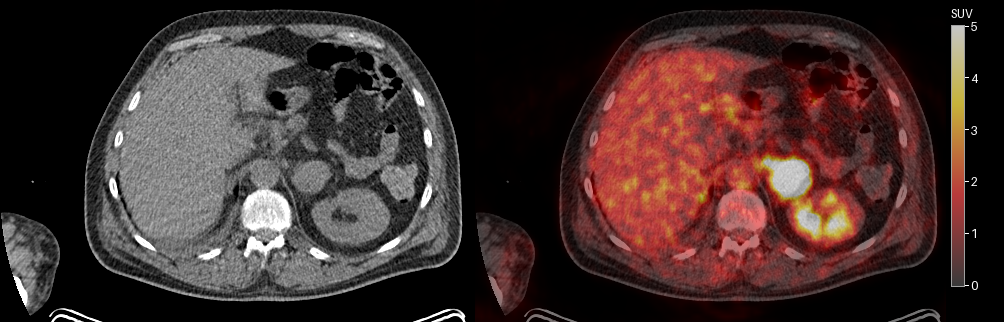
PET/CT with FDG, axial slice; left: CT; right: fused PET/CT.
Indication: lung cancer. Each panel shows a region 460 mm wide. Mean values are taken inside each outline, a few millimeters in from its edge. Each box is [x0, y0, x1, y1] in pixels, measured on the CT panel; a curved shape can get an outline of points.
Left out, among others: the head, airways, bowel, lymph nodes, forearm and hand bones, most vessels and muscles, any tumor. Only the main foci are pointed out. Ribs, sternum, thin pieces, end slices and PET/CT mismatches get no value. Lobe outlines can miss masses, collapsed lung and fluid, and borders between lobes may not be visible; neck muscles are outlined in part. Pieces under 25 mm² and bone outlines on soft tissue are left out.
Abdomen.
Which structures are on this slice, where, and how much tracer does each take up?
[{"structure": "left kidney", "location": "[311, 189, 390, 244]", "uptake": "mean SUV 3.0, above the liver"}, {"structure": "liver", "location": "[118, 45, 288, 246]", "uptake": "mean SUV 1.8"}, {"structure": "pancreas", "location": "[284, 113, 307, 131] and [269, 121, 282, 128]", "uptake": "mean SUV 0.9, below the liver"}, {"structure": "stomach with its contents", "location": "[271, 87, 310, 115]", "uptake": "mean SUV 1.1, below the liver"}, {"structure": "aorta", "location": "[251, 159, 279, 187]", "uptake": "mean SUV 2.0, similar to the liver"}, {"structure": "IVC", "location": "[226, 155, 239, 166]"}, {"structure": "portal or splenic vein", "location": "[301, 135, 307, 143]"}, {"structure": "left paraspinal muscles", "location": "[272, 249, 348, 285]", "uptake": "mean SUV 0.7"}, {"structure": "right paraspinal muscles", "location": "[181, 250, 257, 286]", "uptake": "mean SUV 1.0"}, {"structure": "vertebrae (parts of two levels)", "location": "[242, 189, 289, 231] and [276, 234, 283, 245] and [244, 237, 254, 256] and [252, 241, 281, 254]"}, {"structure": "right ribs", "location": "[129, 92, 139, 109] and [115, 130, 122, 144] and [109, 178, 116, 195] and [134, 235, 153, 249] and [198, 250, 219, 258]"}, {"structure": "left ribs", "location": "[412, 88, 422, 104] and [425, 129, 430, 144] and [421, 184, 431, 206] and [380, 236, 400, 251] and [311, 249, 328, 258]"}]
On PET there is increased uptake at [322, 208, 344, 235] and [351, 214, 371, 232], in or next to the left kidney (highest among them: peak above the display maximum of SUV 5).
Further areas of uptake in the abdomen or pelvis: [288, 158, 335, 197]; peak above the display maximum of SUV 5.